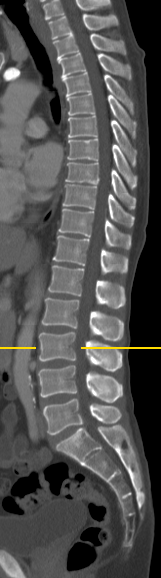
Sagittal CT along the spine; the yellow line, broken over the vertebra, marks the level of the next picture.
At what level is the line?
The line runs through the body of L3.
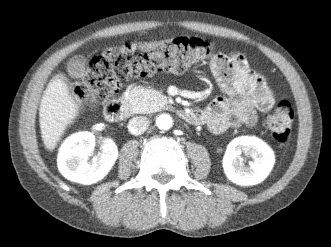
CT, axial slice, soft-tissue window.
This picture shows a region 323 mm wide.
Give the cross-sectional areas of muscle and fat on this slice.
Skeletal muscle: 121 cm², mean density 35 HU
Subcutaneous fat: 86 cm², mean density -97 HU
Visceral fat: 109 cm²